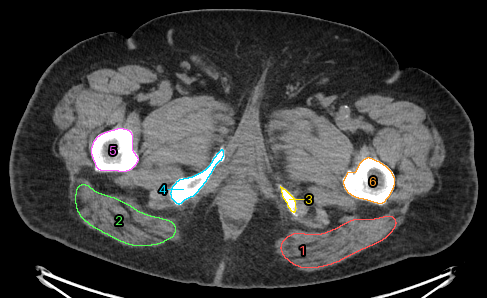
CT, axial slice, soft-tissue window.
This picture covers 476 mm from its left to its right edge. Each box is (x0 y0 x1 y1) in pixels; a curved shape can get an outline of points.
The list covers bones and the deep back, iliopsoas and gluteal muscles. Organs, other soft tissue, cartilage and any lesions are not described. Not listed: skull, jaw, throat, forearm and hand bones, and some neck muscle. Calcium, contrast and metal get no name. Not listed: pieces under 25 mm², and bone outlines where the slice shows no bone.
Pelvis.
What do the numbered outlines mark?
1: left gluteus maximus
2: right gluteus maximus
3: left inferior pubic (ischiopubic) ramus and ischium
4: right inferior pubic (ischiopubic) ramus and ischium
5: right femur
6: left femur
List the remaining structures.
Right iliopsoas: (129 116 136 125)